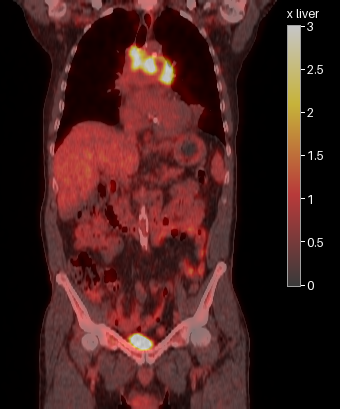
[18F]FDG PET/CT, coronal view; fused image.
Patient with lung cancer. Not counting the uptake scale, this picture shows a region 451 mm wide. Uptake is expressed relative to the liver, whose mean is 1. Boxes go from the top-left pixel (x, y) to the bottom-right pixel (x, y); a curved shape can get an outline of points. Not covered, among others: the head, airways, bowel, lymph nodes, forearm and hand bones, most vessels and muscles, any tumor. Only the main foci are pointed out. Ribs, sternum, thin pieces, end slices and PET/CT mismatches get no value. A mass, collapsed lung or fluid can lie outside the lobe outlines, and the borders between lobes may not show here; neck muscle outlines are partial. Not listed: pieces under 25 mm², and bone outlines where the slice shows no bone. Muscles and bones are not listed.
The plane lies in the middle of the trunk.
| Structure | Location | Uptake |
|---|---|---|
| urinary bladder | (128, 334) to (153, 349) | peak above 3 times the liver's mean, the top of the scale |
| liver | (54, 122) to (138, 221) and (158, 144) to (164, 149) | mean uptake on this slice 1.0 times the whole liver's mean |
| left lower lobe | (199, 109) to (224, 143) | mean uptake 0.3 times the liver's |
| right lower lobe | outline (78, 100) (88, 100) (89, 103) (99, 103) (100, 106) (107, 106) (108, 109) (117, 109) (117, 121) (115, 124) (106, 124) (105, 121) (97, 121) (96, 118) (84, 118) (83, 121) (77, 121) (76, 124) (70, 125) (68, 133) (63, 134) (61, 143) (54, 149) (58, 128) (64, 115) (64, 106) (66, 103) (77, 103) | mean uptake 0.2 times the liver's |
| right middle lobe | (66, 81) to (119, 108) | mean uptake 0.2 times the liver's |
| left upper lobe | (155, 9) to (219, 111) | mean uptake 0.2 times the liver's |
| right upper lobe | (67, 9) to (138, 83) | mean uptake 0.2 times the liver's |
| pancreas | (114, 197) to (129, 221) and (160, 169) to (183, 183) | mean uptake 0.8 times the liver's |
| spleen | (211, 153) to (223, 180) | mean uptake 0.8 times the liver's |
| stomach | (163, 134) to (206, 164) | mean uptake 0.5 times the liver's |
| myocardium | outline (169, 97) (176, 97) (177, 100) (181, 100) (189, 109) (190, 118) (187, 127) (181, 133) (175, 133) (174, 136) (162, 136) (161, 133) (155, 133) (152, 122) (158, 128) (176, 128) (182, 121) (181, 109) (168, 102) | mean uptake 0.5 times the liver's |
| left atrium | (128, 87) to (166, 118) | mean uptake 0.8 times the liver's |
| right atrium | (119, 106) to (143, 130) | mean uptake 0.8 times the liver's |
| left ventricle | (153, 103) to (181, 127) | mean uptake 0.7 times the liver's |
| aorta | (139, 197) to (147, 249) and (144, 44) to (159, 55) | mean uptake 0.7 times the liver's |
| left external iliac artery | (173, 312) to (177, 314) | - |
| left external iliac or femoral vein | (173, 315) to (178, 324) | - |
| right external iliac or femoral vein | (108, 318) to (112, 327) | - |
| inferior vena cava | (122, 125) to (135, 143) | - |
| portal and splenic vein | outline (101, 169) (113, 169) (113, 171) (117, 172) (118, 175) (126, 175) (129, 183) (127, 183) (125, 186) (125, 184) (120, 183) (120, 181) (117, 180) (113, 174) (107, 174) (106, 171) (101, 171) and (157, 181) to (159, 186) | - |
| pulmonary artery | (125, 62) to (167, 83) | mean uptake 0.8 times the liver's |
Increased uptake in the chest, near the midline, next to the pulmonary artery covers (128, 44) to (175, 83) (peak above 3 times the liver's mean, the top of the scale).